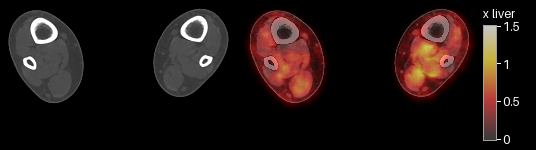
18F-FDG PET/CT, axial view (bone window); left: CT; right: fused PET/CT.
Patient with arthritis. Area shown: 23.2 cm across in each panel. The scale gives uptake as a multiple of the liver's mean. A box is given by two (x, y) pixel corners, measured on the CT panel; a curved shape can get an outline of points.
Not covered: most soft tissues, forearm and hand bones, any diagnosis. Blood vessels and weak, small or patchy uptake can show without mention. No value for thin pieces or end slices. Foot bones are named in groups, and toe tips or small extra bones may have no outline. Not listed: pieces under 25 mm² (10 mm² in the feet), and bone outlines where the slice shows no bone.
The slice passes through the lower legs.
[{"structure": "left fibula", "location": "(199, 55)-(212, 66)"}, {"structure": "right fibula", "location": "(23, 55)-(36, 69)"}, {"structure": "left tibia", "location": "(181, 15)-(209, 41)", "uptake": "mean uptake 0.1 times the liver's"}, {"structure": "right tibia", "location": "(29, 16)-(57, 45)", "uptake": "mean uptake 0.1 times the liver's"}]